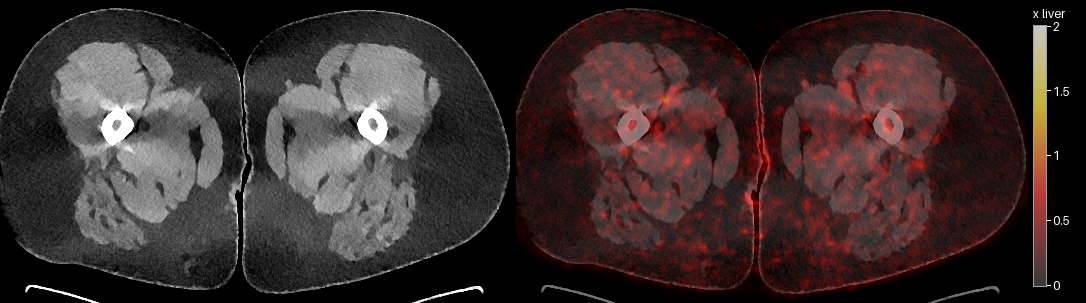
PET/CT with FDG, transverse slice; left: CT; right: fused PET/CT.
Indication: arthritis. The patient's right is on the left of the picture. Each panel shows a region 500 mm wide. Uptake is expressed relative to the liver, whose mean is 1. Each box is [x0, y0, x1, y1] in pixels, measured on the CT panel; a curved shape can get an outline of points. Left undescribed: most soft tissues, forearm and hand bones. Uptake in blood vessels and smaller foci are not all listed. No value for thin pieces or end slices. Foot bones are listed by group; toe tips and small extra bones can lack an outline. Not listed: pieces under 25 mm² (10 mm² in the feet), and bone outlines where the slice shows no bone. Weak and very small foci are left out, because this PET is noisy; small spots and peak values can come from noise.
Thighs.
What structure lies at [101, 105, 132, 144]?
Right femur, about 0.3 x liver.
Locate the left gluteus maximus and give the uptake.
At [338, 195, 390, 253] and [371, 165, 399, 190]; about 0.2 x liver.
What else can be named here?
Left femur: [358, 105, 387, 144]; about 0.4 x liver
Right gluteus maximus: outline 91,182 96,183 99,191 97,205 130,226 133,239 121,241 112,238 102,227 95,225 100,219 91,215 86,202 87,186; about 0.2 x liver